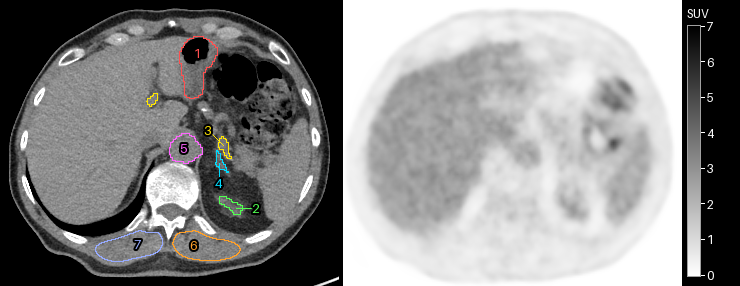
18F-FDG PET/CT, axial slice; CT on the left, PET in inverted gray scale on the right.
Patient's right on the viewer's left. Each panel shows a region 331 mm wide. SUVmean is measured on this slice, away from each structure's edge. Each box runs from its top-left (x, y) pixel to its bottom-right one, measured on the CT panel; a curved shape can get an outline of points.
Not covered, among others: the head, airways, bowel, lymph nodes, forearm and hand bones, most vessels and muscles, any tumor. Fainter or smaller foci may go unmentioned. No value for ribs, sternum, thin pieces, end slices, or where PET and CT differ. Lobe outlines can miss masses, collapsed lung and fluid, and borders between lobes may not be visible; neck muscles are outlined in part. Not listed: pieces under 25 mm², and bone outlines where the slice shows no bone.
Level of the lung bases and upper abdomen.
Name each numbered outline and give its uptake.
1: stomach with its contents, mean SUV 1.1, below the liver
2: left kidney
3: portal or splenic vein
4: left adrenal
5: aorta, mean SUV 2.1, below the liver
6: left paraspinal muscles, mean SUV 0.6
7: right paraspinal muscles, mean SUV 0.7
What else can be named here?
Liver: (27, 36) to (188, 224); mean SUV 2.5
Lower lobe of the right lung: outline (143, 185) (142, 204) (137, 214) (115, 231) (76, 234) (58, 226) (50, 217) (73, 227) (106, 221) (126, 210) (136, 200)
Pancreas: (233, 144) to (259, 172); mean SUV 1.8, below the liver
Spleen: (258, 118) to (309, 220); mean SUV 2.2, similar to the liver
IVC: (141, 131) to (158, 147)
Vertebra: (145, 170) to (197, 236); mean SUV 1.1
Right ribs: (59, 50) to (79, 65) and (34, 89) to (43, 105) and (21, 132) to (26, 148) and (22, 177) to (33, 201) and (127, 213) to (143, 230) and (64, 232) to (86, 243)
Left ribs: (271, 44) to (289, 64) and (303, 90) to (310, 104) and (312, 129) to (319, 146) and (300, 177) to (311, 201) and (195, 217) to (214, 233) and (246, 232) to (269, 242)